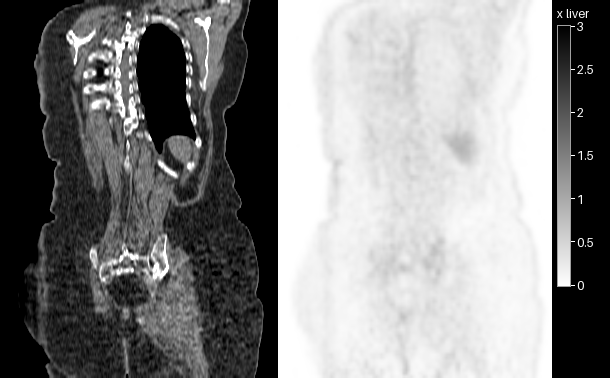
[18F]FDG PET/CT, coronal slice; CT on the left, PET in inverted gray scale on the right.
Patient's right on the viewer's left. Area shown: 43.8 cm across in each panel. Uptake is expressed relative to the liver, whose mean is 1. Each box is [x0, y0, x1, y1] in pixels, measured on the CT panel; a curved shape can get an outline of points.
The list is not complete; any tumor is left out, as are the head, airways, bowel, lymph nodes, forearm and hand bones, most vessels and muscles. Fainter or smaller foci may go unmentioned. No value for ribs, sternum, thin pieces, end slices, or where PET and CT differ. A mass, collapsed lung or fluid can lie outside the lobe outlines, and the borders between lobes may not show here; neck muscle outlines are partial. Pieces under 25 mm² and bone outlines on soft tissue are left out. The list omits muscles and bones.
The plane lies in the back part of the trunk.
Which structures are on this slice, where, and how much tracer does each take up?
The left lower lobe is at [137, 34, 195, 149], mean uptake 0.3 times the liver's. Left upper lobe, [145, 25, 185, 71], mean uptake 0.3 times the liver's. Spleen, [169, 134, 191, 161], mean uptake 0.8 times the liver's.